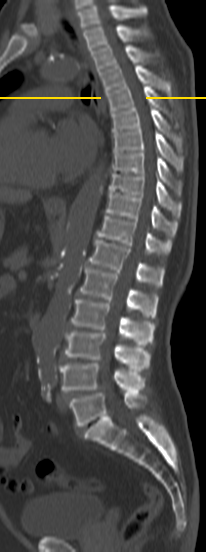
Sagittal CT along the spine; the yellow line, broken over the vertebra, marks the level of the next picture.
Level: T5.
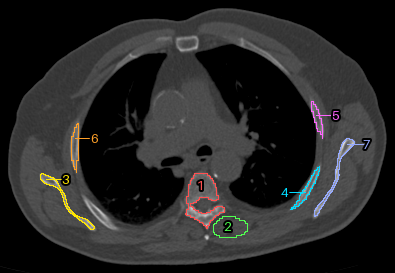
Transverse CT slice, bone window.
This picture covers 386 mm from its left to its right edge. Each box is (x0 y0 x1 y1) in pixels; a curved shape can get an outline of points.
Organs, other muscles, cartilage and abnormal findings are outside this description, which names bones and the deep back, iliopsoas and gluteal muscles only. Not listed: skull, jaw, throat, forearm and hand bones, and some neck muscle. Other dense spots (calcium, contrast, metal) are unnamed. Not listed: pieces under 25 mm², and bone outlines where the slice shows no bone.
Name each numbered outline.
1: T5 vertebra
2: left deep back muscles
3: right scapula
4: left 5th rib
5: left 4th rib
6: right 4th rib
7: left scapula
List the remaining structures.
Left 3rd rib: (239 38 289 74)
Right 3rd rib: (114 53 136 71)
Right 5th rib: (83 196 118 229)
Right 6th rib: (179 201 185 213)
Sternum: (175 35 198 51)
Right deep back muscles: (168 220 201 242)